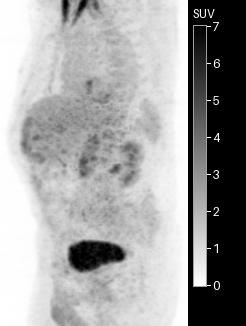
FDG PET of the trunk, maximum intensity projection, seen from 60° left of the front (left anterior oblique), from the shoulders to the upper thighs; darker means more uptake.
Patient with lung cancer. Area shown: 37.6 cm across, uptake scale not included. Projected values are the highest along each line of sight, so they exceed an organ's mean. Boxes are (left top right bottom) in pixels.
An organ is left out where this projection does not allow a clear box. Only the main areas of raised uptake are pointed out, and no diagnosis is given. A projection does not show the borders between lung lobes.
Organs that stand out:
- Heart: (55 71 118 111); SUV up to 4.8 here
- Liver: (18 92 112 173); around SUV 2.7 as projected
- Spleen: (127 95 162 150); around SUV 1.7 as projected
- Right kidney: (74 130 104 180); SUV up to 4.9 here
- Left kidney: (112 139 144 188); SUV up to 5.1 here
- Bladder: (65 239 125 282); peak above the display maximum of SUV 7
There is a focus of increased uptake in the lower neck, left of the midline (peak above the display maximum of SUV 7), at (70 0 89 26). Focal uptake in the lower neck, right of the midline, at (60 0 72 24): peak above the display maximum of SUV 7. A focus of increased uptake lies in the lower neck, left of the midline, at (87 0 102 14); SUV up to 5.1 here.
Further areas of uptake project over the abdomen or pelvis at (116 244 126 261); peak above the display maximum of SUV 7.